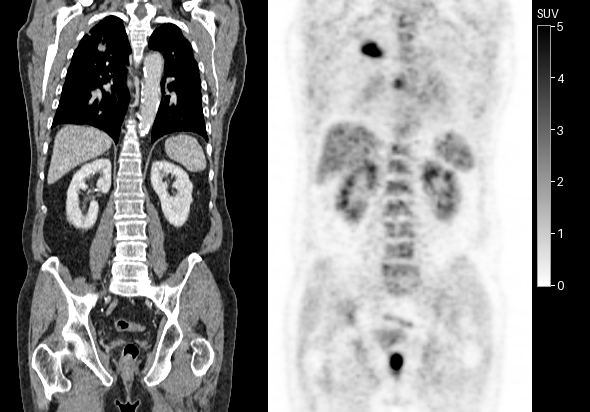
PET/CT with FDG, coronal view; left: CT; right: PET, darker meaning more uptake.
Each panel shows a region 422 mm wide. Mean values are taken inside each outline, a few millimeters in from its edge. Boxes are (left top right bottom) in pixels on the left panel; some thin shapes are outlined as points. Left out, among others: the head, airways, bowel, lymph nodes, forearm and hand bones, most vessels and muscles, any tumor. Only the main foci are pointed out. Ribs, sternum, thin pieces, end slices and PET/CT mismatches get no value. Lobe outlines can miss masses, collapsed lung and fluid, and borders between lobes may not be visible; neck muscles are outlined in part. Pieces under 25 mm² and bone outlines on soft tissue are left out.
The plane lies in the back part of the trunk.
| Structure | Location | Uptake |
|---|---|---|
| left kidney | (151 159 191 226) | mean SUV 2.3 |
| right kidney | (65 157 111 227) | mean SUV 2.2 |
| liver | (46 125 111 183) | mean SUV 2.2 |
| lower lobe of the left lung | (152 67 206 141) | mean SUV 0.6 |
| lower lobe of the right lung | (52 66 127 143) | mean SUV 0.8 |
| upper lobe of the left lung | (149 22 197 70) | mean SUV 0.8 |
| upper lobe of the right lung | (68 17 129 70) | mean SUV 0.7 |
| spleen | (165 135 205 171) | mean SUV 2.1 |
| aorta | (140 52 162 132) | mean SUV 1.4 |
| left paraspinal muscles | (152 0 158 3) | - |
| right paraspinal muscles | (121 0 127 1) | - |
| left gluteus maximus | (198 391 205 407) | - |
| left gluteus medius | (185 262 220 338) | mean SUV 0.8 |
| right gluteus medius | (30 272 54 347) | mean SUV 1.0 |
| left gluteus minimus | (183 324 193 334) | - |
| right gluteus minimus | (43 288 68 344) | mean SUV 0.8 |
| left psoas muscle | (145 197 164 271) | mean SUV 0.6 |
| left iliacus muscle | (168 268 182 282) | - |
| right psoas muscle | (91 200 112 271) | mean SUV 0.7 |
| right iliopsoas muscle | (61 268 89 293) | mean SUV 0.6 |
| left pelvic bone | outline 190,253 196,253 200,259 191,268 178,294 175,321 181,331 181,338 170,354 170,370 165,377 154,385 147,385 144,381 144,376 154,364 157,346 168,321 168,316 159,308 159,305 163,301 166,285 174,287 184,278 187,271 187,257 | mean SUV 1.1 |
| right iliac bone, acetabulum and ischium | outline 49,257 58,258 62,280 72,292 79,296 83,296 87,292 90,294 90,310 86,316 87,327 97,352 97,359 104,370 111,376 111,383 108,387 103,385 100,378 83,360 77,359 75,346 65,340 63,336 63,328 69,317 69,303 55,275 48,269 42,269 44,262 | mean SUV 1.1 |
| sacrum | (109 279 163 306) and (91 292 98 302) | mean SUV 1.6 |
| left clavicle | (184 0 198 10) | mean SUV 0.7 |
| right clavicle | (77 0 91 5) | - |
| left femur | (191 339 213 377) | mean SUV 0.3 |
| right femur | (32 339 76 398) | mean SUV 0.6 |
| left scapula | outline 194,6 199,6 202,9 205,9 206,11 213,11 214,13 214,35 213,36 214,39 214,50 212,52 212,59 215,71 215,78 217,81 217,96 218,97 215,103 215,113 212,113 211,111 213,105 215,104 215,99 216,98 216,82 214,78 213,69 212,68 212,49 213,48 212,37 210,36 209,32 205,29 203,24 200,21 195,20 194,18 192,18 191,9 | mean SUV 1.1 |
| right scapula | outline 76,0 79,2 81,10 79,14 76,14 62,26 58,34 56,51 48,71 43,98 46,54 49,45 54,42 57,11 62,6 73,6 | mean SUV 1.0 |
| vertebrae (parts of 15 levels) | (134 0 139 1) and (142 0 146 1) and (126 4 137 10) and (145 4 154 14) and (127 11 153 29) and (130 32 146 44) and (132 45 143 57) and (134 58 139 63) and (128 120 134 123) and (124 125 137 139) and (120 140 139 154) and (117 159 140 175) and (114 178 142 196) and (113 200 144 218) and (116 221 145 239) and (115 242 145 259) and (112 262 147 280) | mean SUV 2.3 |
| right ribs | outline 116,11 119,11 125,15 127,20 123,20 115,14 108,14 107,16 103,16 102,18 98,18 97,20 91,21 89,23 91,19 99,13 115,13 and (77 32 83 40) and (67 49 72 59) and (61 69 65 78) and (56 86 61 95) and (52 99 58 108) and (48 118 51 128) and (44 142 47 153) and (40 172 43 179) and (42 204 45 211) | - |
| left ribs | outline 158,17 167,17 168,19 182,22 184,24 184,27 186,28 186,31 172,21 155,20 and (191 41 196 51) and (199 62 203 72) and (201 81 205 89) and (202 96 207 104) and (202 107 207 117) and (205 124 209 134) and (207 144 210 154) and (209 170 212 179) and (209 200 211 207) | - |
Increased uptake in or close to the left kidney lies at (161 170 166 173); SUV up to 4.4 here. Increased uptake in or close to the right kidney lies at (75 191 77 194), (75 200 77 203) and (102 167 104 169); highest among them: SUV up to 4.3 here.
A focus of increased uptake lies in the right lung field, in or next to the upper lobe of the right lung, at (93 41 114 57); peak above the display maximum of SUV 5. A focus of increased uptake lies in the chest, near the midline, next to the lower lobe of the right lung, at (127 79 134 87); SUV up to 4.3 here.
There is also increased uptake at (122 354 133 370) (peak above the display maximum of SUV 5), outside the named organs.